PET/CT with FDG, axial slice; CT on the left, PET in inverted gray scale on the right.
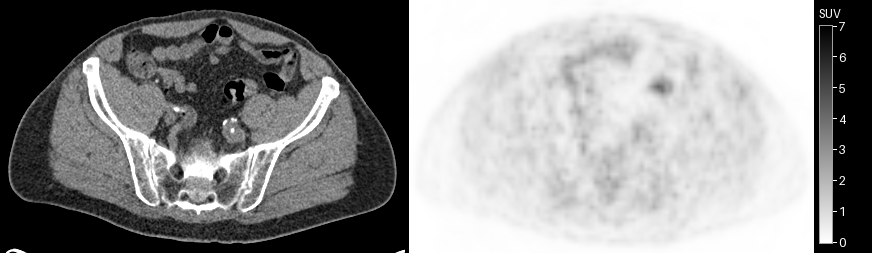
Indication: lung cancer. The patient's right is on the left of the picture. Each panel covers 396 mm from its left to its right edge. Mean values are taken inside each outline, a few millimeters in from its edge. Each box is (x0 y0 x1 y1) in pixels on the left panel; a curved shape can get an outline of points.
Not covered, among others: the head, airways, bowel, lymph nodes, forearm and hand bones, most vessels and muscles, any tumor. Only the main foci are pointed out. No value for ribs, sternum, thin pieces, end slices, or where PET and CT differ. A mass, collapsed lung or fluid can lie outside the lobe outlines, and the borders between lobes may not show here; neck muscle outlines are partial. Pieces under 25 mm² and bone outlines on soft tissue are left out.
Pelvic level.
Outlined structures:
Right iliac artery: (165 103 179 111)
Left iliac vein: (228 128 246 142)
Right iliac vein: (164 112 175 124)
Left deep back muscles: (208 211 226 219)
Right deep back muscles: (165 206 192 219)
Left gluteus maximus: (253 175 349 219); SUVmean 0.7
Right gluteus maximus: outline 53,155 115,181 135,195 141,211 128,210 109,199 63,182 51,167; SUVmean 0.7
Left gluteus medius: (270 103 353 190); SUVmean 0.9
Right gluteus medius: (51 89 127 177); SUVmean 0.8
Left gluteus minimus: (291 115 329 147)
Right gluteus minimus: outline 77,75 84,78 90,104 116,139 94,127 83,114 77,99; SUVmean 0.8
Left iliopsoas: (242 80 321 140); SUVmean 0.9
Right iliopsoas: (100 68 163 131); SUVmean 0.8
Left ilium: outline 324,77 333,78 338,83 338,94 329,101 312,130 291,140 279,151 258,204 246,211 240,210 239,203 247,190 248,171 253,160 251,149 278,140 300,125 321,99; SUVmean 1.1
Right ilium: outline 91,57 98,58 99,82 112,110 130,128 150,140 147,153 152,161 155,205 142,201 136,193 123,141 93,107 88,78 83,73 83,61; SUVmean 1.1
Sacrum: (150 143 252 214); SUVmean 1.2